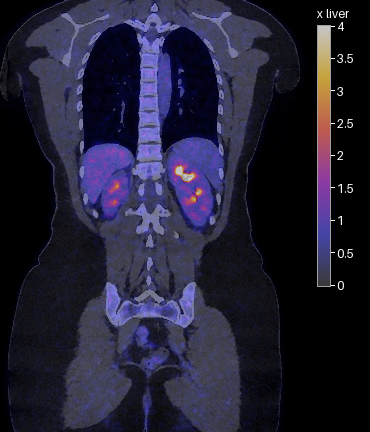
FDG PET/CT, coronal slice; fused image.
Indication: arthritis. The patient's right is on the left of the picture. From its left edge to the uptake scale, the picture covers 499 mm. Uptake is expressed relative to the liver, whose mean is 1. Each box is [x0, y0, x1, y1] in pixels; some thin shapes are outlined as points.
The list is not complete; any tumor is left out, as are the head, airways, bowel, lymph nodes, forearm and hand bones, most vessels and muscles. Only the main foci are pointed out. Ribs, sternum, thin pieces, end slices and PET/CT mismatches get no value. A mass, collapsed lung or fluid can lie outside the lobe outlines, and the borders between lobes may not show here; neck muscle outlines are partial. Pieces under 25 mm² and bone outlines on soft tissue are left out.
The plane lies in the back part of the trunk.
The left kidney is at [168, 152, 212, 225], about 1.3 x liver. Right kidney: [100, 170, 127, 214]. The liver is at [84, 142, 131, 203], here 1.0 times the whole liver's mean. Lower lobe of the left lung [161, 55, 218, 150]: about 0.2 x liver. The lower lobe of the right lung is at [81, 60, 139, 154], about 0.2 x liver. Upper lobe of the left lung, [163, 26, 216, 81], about 0.2 x liver. Upper lobe of the right lung, [84, 21, 139, 73], about 0.2 x liver. Spleen, [173, 137, 219, 186], about 0.7 x liver. The aorta is at [158, 52, 171, 118], about 0.8 x liver. The left paraspinal muscles are at [153, 228, 193, 295] and [158, 0, 175, 21], about 0.2 x liver. Right paraspinal muscles [108, 221, 146, 296] and [133, 0, 150, 19]: about 0.2 x liver. Left gluteus maximus [168, 307, 234, 431]: about 0.2 x liver. Right gluteus maximus [68, 297, 128, 426]: about 0.2 x liver. Left gluteus medius, [195, 290, 205, 311], about 0.2 x liver. The left iliac bone is at [179, 281, 195, 326], about 0.7 x liver. The right iliac bone is at [105, 281, 118, 324], about 0.8 x liver. The sacrum is at [117, 290, 179, 324], about 0.7 x liver. Left scapula: outline 225,10 229,10 230,11 230,13 229,13 228,14 228,15 227,15 226,16 224,16 223,17 223,19 222,19 221,20 221,25 222,26 223,26 223,29 226,32 226,33 227,34 228,34 228,40 229,41 229,43 230,44 230,45 233,47 235,47 235,50 236,51 237,51 237,54 236,54 234,56 233,56 231,54 230,54 230,51 229,50 229,41 228,40 227,40 227,37 225,35 225,34 224,33 224,31 223,30 222,30 221,27 218,24 217,24 214,20 211,20 209,18 207,18 207,17 206,16 198,16 197,15 196,15 196,12 196,13 197,14 203,14 204,15 207,15 210,17 218,17 220,15 223,14 224,13 224,11. Right scapula: outline 63,12 66,12 77,22 90,21 94,17 99,17 78,27 71,42 67,64 63,63 63,55 69,48 75,29 74,25 63,16. Vertebrae (parts of 17 levels), [149, 2, 157, 9] and [145, 12, 160, 23] and [135, 19, 148, 29] and [156, 22, 168, 30] and [141, 36, 158, 51] and [140, 52, 157, 66] and [140, 67, 156, 80] and [140, 81, 156, 94] and [140, 96, 157, 109] and [138, 111, 158, 125] and [138, 126, 160, 140] and [136, 144, 160, 159] and [135, 161, 160, 178] and [138, 182, 143, 194] and [154, 182, 160, 194] and [126, 204, 169, 231] and [135, 225, 140, 232] and [160, 225, 163, 232] and [174, 231, 178, 236] and [145, 235, 153, 245] and [147, 257, 151, 267] and [146, 276, 150, 284], about 0.8 x liver. The right ribs are at [124, 20, 135, 26] and [89, 32, 99, 44] and [137, 35, 141, 43] and [82, 52, 89, 63] and [77, 69, 83, 78] and [77, 85, 81, 93] and [77, 100, 81, 110] and [80, 119, 82, 129] and [80, 141, 82, 151] and [80, 166, 83, 176] and [132, 167, 135, 174] and [83, 192, 87, 203] and [94, 211, 97, 217]. The left ribs are at [169, 24, 179, 29] and [202, 37, 213, 51] and [160, 37, 163, 45] and [213, 59, 217, 69] and [216, 75, 220, 83] and [218, 90, 222, 98] and [218, 105, 221, 113] and [216, 122, 219, 133] and [218, 144, 222, 154] and [218, 169, 222, 178] and [216, 194, 219, 204] and [209, 216, 213, 222].
Increased uptake in or close to the left kidney lies at [174, 165, 195, 181], [186, 196, 196, 204] and [195, 189, 201, 195]; brightest of these: peak above the display maximum of 4 x liver. On PET there is increased uptake at [110, 182, 118, 191] and [112, 200, 115, 204], in or next to the right kidney (brightest of these: up to 3.1 x liver).